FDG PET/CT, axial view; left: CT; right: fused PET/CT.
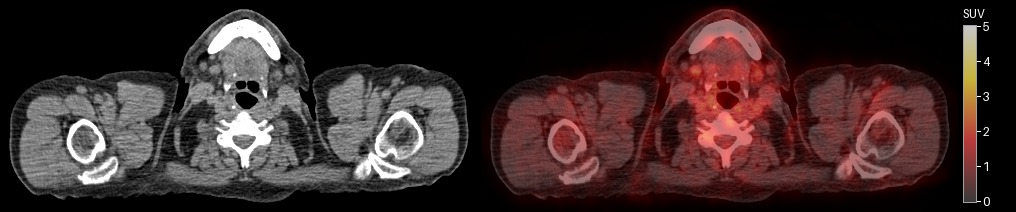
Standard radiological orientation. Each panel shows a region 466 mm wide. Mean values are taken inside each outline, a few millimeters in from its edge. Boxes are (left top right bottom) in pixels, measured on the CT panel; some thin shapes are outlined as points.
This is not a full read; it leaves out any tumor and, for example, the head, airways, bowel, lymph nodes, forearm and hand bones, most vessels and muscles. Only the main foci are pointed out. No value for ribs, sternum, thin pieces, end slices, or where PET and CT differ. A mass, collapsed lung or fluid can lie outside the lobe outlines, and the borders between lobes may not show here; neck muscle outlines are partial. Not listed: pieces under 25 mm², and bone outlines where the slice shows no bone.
Level of the middle cervical spine.
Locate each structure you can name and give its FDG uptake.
On this slice:
- Left deep back muscles (part): (253 149 269 169); SUVmean 1.0
- Right deep back muscles (part): (216 157 230 169)
- Left clavicle: (355 159 370 175)
- Left humerus: (375 110 422 160); SUVmean 0.8
- Right humerus: (67 119 104 164); SUVmean 1.1
- Left scapula: (368 152 408 178); SUVmean 0.7
- Right scapula: (79 158 117 183); SUVmean 0.7
- Cervical vertebrae (parts of two levels): (239 113 249 118) and outline 220,120 226,123 265,120 258,130 264,131 272,125 267,131 270,141 257,144 250,151 246,167 242,165 242,157 236,148 217,141 217,136 222,133 216,128 226,133 230,130 230,126; SUVmean 1.8